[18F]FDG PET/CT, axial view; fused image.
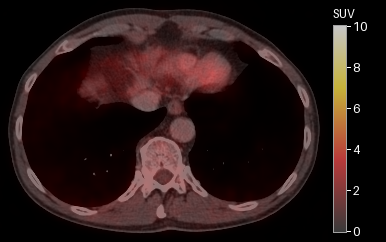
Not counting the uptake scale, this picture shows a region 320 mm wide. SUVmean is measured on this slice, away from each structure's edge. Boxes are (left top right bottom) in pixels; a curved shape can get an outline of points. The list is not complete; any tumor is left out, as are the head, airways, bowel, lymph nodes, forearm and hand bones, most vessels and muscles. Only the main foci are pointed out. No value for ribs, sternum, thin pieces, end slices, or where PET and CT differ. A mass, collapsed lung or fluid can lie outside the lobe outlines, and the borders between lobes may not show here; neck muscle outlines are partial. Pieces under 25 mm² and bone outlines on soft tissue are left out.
Level of the lung bases and upper abdomen.
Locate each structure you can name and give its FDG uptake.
[{"structure": "liver", "location": "(134 75 150 92) and (78 82 102 100) and (162 59 171 72)"}, {"structure": "lower lobe of the left lung", "location": "(186 59 302 200)", "uptake": "mean SUV 0.2"}, {"structure": "lower lobe of the right lung", "location": "(23 50 165 206)", "uptake": "mean SUV 0.4"}, {"structure": "middle lobe of the right lung", "location": "(57 38 114 57)"}, {"structure": "upper lobe of the left lung", "location": "(239 44 261 63)"}, {"structure": "heart muscle", "location": "(194 53 233 90)"}, {"structure": "left ventricle", "location": "(209 59 225 75)"}, {"structure": "right ventricle", "location": "(171 53 202 77)"}, {"structure": "aorta", "location": "(169 118 194 141)", "uptake": "mean SUV 1.1"}, {"structure": "IVC", "location": "(132 90 158 110)", "uptake": "mean SUV 1.1"}, {"structure": "left paraspinal muscles", "location": "(168 195 227 220)", "uptake": "mean SUV 1.0"}, {"structure": "right paraspinal muscles", "location": "(108 195 158 221)", "uptake": "mean SUV 0.9"}, {"structure": "vertebrae (parts of two levels)", "location": "(141 138 185 197) and (156 206 165 217)", "uptake": "mean SUV 1.4"}, {"structure": "right ribs", "location": "(57 41 71 54) and (25 73 36 90) and (15 116 22 138) and (28 168 44 191) and (117 171 143 201) and (71 207 96 214)"}, {"structure": "left ribs", "location": "(259 50 279 64) and (297 85 307 106) and (303 127 310 147) and (183 167 207 196) and (279 171 296 194) and (229 201 258 209)"}]